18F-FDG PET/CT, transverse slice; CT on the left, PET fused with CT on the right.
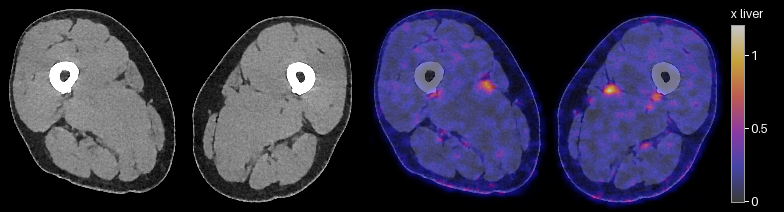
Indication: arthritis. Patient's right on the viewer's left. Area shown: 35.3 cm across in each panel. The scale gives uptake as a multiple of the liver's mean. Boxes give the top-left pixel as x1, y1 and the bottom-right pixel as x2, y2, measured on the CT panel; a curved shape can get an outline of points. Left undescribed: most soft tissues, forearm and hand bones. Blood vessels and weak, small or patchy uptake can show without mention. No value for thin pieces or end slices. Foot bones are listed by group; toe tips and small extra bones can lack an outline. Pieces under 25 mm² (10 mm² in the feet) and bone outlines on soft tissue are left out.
The slice passes through the thighs.
| Structure | Location | Uptake |
|---|---|---|
| left femur | x1=286 y1=60 x2=316 y2=93 | about 0.1 x liver |
| right femur | x1=49 y1=58 x2=79 y2=91 | about 0.1 x liver |